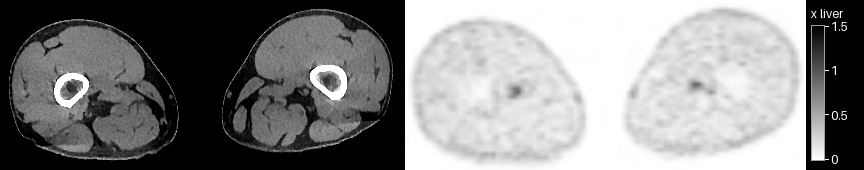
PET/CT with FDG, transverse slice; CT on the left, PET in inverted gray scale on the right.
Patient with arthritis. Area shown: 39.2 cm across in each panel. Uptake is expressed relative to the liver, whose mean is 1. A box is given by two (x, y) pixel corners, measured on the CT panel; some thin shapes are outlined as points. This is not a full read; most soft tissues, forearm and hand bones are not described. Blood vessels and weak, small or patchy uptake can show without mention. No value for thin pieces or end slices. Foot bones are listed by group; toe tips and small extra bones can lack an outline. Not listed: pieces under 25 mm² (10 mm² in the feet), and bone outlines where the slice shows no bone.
The slice passes through the thighs.
Left femur (310, 63)-(347, 99): mean uptake 0.1 times the liver's. The right femur is at (53, 70)-(88, 106), mean uptake 0.1 times the liver's.